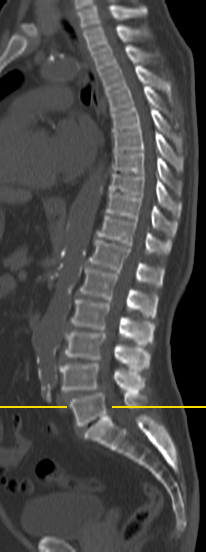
Sagittal CT along the spine; the yellow line, broken over the vertebra, marks the level of the next picture.
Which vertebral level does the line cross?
The line crosses the L5 vertebral body.
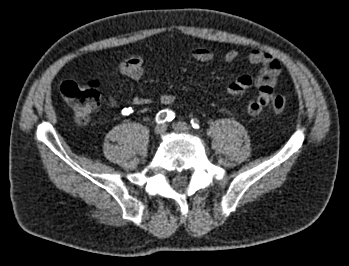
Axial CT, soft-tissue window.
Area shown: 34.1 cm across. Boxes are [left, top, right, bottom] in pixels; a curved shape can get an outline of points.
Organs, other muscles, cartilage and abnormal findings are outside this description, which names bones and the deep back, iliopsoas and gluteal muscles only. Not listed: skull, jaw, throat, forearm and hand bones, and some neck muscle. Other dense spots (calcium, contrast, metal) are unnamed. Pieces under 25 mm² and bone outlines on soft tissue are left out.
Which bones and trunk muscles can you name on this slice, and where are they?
L5 vertebra at [152, 133, 222, 175] and outline 162,180 175,193 184,195 187,211 183,212 179,201 170,195 149,192 155,184 and [189, 173, 208, 194]. Left ilium at outline 297,129 304,133 298,149 251,183 233,211 223,214 223,196 235,176 275,156. Right ilium: outline 43,121 51,124 62,148 80,166 99,175 119,175 128,194 144,206 139,225 123,217 122,206 110,192 72,168 37,137 37,126. Sacrum at [126, 173, 156, 186]. Left deep back muscles: [189, 195, 218, 232]. Right deep back muscles at [146, 198, 178, 234]. Right gluteus maximus at [89, 212, 119, 225]. The left gluteus medius is at outline 291,158 296,158 295,168 279,188 255,202 242,202 252,184. Right gluteus medius: outline 38,146 47,147 72,172 108,193 118,204 118,209 106,211 55,185 43,166. Left psoas: [209, 119, 247, 160]. Left iliacus: [243, 164, 251, 169]. The right psoas is at [105, 124, 148, 165]. The right iliacus is at [72, 155, 111, 171].